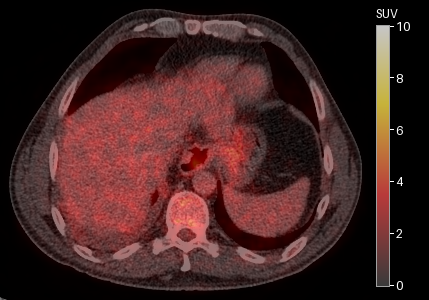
PET/CT with FDG, axial view; PET fused with CT.
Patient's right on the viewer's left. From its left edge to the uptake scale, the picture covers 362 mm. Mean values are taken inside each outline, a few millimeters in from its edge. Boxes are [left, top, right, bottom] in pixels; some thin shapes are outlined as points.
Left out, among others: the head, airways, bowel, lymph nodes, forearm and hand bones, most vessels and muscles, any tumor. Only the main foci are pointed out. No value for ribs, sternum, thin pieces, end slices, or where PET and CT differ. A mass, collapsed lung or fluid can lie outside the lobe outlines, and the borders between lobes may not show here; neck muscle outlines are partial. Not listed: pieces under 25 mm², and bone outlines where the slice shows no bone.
Lower chest and upper abdomen.
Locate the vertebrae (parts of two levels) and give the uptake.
At [153, 191, 218, 256] and [181, 254, 189, 270]; SUVmean 3.1.
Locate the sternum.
At [187, 21, 205, 33].
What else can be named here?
Right deep back muscles: [124, 249, 180, 273]; SUVmean 0.9
Left upper lobe: outline 262,43 271,43 288,57 311,95 315,118 310,119 303,110 281,98 275,85 272,62; SUVmean 0.4
Spleen: [224, 177, 309, 235]; SUVmean 2.0
Left lower lobe: outline 218,182 226,214 236,228 247,234 277,237 309,222 308,225 283,247 272,250 244,247 227,235 216,218 and [312, 119, 317, 127]
Stomach: [213, 123, 266, 185]; SUVmean 2.5; within 1 cm of its outline or inside it: peak SUV 4.2 in this picture
Left ribs: [310, 83, 323, 119] and [324, 146, 332, 173] and [316, 195, 328, 219] and [279, 237, 305, 261] and [236, 248, 263, 262]
Right ribs: [59, 82, 75, 114] and [50, 143, 57, 179] and [52, 208, 64, 235] and [115, 243, 140, 258] and [75, 246, 100, 262]
Left deep back muscles: [192, 251, 246, 276]; SUVmean 0.7
Aorta: [192, 171, 215, 193]; SUVmean 2.3
Myocardium: [232, 65, 269, 105]
Right middle lobe: outline 133,38 174,38 174,41 161,52 151,71 136,71 111,90 95,94 69,111 73,97 90,71 116,46; SUVmean 0.5
Inferior vena cava: [161, 129, 183, 159]; SUVmean 1.7
Right ventricle: [198, 57, 238, 93]; SUVmean 1.3
Liver: [59, 83, 231, 228]; SUVmean 2.4
Right lower lobe: [152, 192, 157, 202]